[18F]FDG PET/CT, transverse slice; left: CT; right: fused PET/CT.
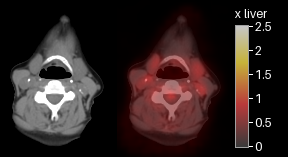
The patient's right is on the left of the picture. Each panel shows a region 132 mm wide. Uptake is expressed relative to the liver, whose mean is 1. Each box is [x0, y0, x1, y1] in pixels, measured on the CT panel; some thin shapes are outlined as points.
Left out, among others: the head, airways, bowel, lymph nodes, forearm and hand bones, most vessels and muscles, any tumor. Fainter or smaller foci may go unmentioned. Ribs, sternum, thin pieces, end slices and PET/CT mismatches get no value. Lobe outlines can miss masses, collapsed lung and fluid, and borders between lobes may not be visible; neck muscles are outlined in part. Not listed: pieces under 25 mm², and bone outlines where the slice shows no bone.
Level of the middle cervical spine.
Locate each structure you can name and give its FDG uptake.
Anatomy and uptake:
- Cervical vertebrae (parts of two levels): [48, 80, 61, 89] and outline 40,86 47,86 51,90 56,90 61,86 65,94 73,93 72,98 61,103 56,111 56,118 52,118 52,110 45,102 38,102 35,99 37,92 45,91 45,88